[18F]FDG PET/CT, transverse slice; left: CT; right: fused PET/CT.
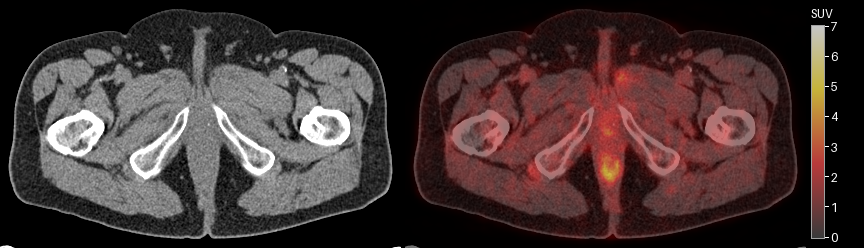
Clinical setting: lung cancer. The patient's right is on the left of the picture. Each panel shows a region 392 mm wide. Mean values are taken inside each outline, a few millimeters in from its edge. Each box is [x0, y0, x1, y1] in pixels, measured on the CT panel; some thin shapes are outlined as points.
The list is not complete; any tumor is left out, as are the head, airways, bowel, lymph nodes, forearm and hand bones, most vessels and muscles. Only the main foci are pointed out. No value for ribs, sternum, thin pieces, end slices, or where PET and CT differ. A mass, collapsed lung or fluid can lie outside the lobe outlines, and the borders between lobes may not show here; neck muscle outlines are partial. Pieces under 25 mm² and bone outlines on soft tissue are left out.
Pelvis.
Left gluteus maximus, [243, 152, 359, 214], SUVmean 0.8. The right gluteus maximus is at [43, 155, 179, 216], SUVmean 0.9. The left iliopsoas is at [297, 90, 315, 109], SUVmean 1.0. The right iliopsoas is at [85, 89, 107, 112], SUVmean 1.1. The left inferior pubic (ischiopubic) ramus and ischium are at outline 212,104 225,113 233,128 243,137 271,152 273,162 270,168 262,174 254,174 243,166 239,152 219,125, SUVmean 1.2. Right inferior pubic (ischiopubic) ramus and ischium outline 185,107 188,112 184,128 165,152 159,171 145,179 140,176 129,160 132,153 158,140: SUVmean 1.3. The left femur is at [300, 106, 349, 146], SUVmean 1.1. The right femur is at [48, 110, 103, 155], SUVmean 1.0.
There is increased uptake outside the named organs at [198, 166, 208, 179] (peak SUV 4.8 in this picture).